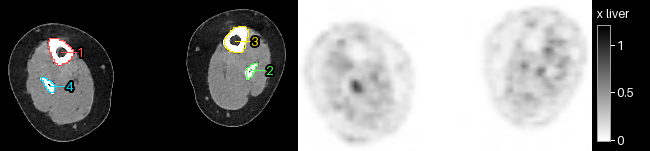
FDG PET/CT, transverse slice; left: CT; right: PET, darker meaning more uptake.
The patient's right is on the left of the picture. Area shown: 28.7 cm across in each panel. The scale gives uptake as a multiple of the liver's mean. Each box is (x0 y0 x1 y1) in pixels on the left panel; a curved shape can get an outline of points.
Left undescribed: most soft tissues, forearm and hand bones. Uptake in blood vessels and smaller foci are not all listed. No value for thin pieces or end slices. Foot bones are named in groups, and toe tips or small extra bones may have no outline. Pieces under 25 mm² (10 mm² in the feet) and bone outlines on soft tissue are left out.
The slice passes through the lower legs.
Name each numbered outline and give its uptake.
1: right tibia, mean uptake 0.1 times the liver's
2: left fibula
3: left tibia, mean uptake 0.1 times the liver's
4: right fibula